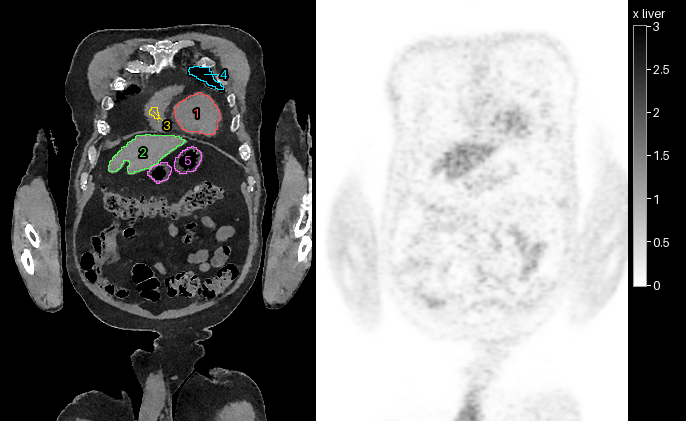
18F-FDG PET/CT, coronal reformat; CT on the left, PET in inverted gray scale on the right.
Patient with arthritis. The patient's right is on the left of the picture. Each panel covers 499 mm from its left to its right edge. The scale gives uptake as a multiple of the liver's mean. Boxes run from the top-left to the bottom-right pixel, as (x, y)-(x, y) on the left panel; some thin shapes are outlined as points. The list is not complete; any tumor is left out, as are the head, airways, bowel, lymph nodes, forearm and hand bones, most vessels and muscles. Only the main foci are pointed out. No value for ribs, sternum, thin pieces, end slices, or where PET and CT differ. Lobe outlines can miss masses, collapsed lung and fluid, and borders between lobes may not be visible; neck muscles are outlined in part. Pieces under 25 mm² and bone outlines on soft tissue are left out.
The plane lies in the front part of the trunk.
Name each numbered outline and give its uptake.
1: right ventricle, mean uptake 0.6 times the liver's
2: liver, here 0.8 times the whole liver's mean
3: right atrium
4: left upper lobe
5: stomach, mean uptake 0.2 times the liver's
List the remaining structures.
Left humerus: (303, 192)-(311, 205)
Sternum: (152, 40)-(173, 73)
Right ribs: (101, 97)-(111, 109) and (97, 121)-(107, 133)
Left ribs: (216, 74)-(223, 79) and (228, 94)-(234, 105) and (232, 115)-(238, 130) and (239, 144)-(249, 159)